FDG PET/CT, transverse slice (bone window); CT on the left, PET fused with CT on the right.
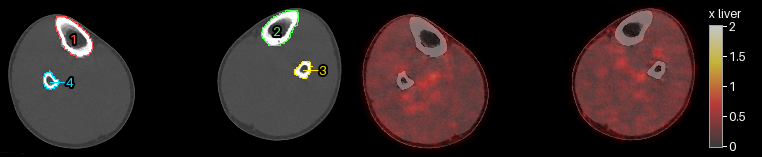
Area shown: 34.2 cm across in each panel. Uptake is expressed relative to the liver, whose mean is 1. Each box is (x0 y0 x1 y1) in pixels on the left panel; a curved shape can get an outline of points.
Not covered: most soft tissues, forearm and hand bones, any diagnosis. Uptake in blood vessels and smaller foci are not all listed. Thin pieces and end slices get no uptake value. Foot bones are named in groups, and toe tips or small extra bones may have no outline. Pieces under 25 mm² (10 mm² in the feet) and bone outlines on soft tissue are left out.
Lower legs.
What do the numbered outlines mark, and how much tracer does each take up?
1: right tibia, about 0.1 x liver
2: left tibia, about 0.1 x liver
3: left fibula
4: right fibula